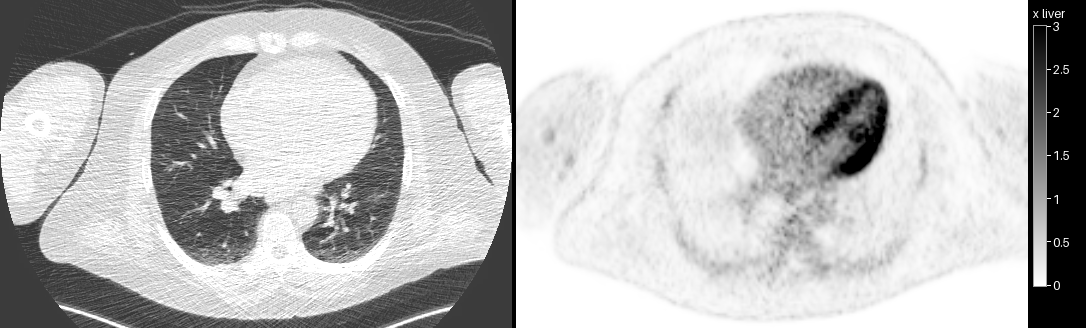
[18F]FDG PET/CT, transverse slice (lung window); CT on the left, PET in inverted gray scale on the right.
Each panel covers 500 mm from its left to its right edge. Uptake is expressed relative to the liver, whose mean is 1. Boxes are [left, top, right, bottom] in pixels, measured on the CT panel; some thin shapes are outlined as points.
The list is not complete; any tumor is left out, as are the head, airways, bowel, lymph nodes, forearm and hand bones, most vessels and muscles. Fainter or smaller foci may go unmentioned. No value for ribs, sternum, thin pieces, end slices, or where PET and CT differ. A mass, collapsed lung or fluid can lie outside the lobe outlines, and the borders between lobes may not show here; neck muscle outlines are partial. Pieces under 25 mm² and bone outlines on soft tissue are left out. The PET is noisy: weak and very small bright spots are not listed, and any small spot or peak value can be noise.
Thoracic level.
Left lower lobe, [301, 173, 398, 263], mean uptake 0.3 times the liver's. Right lower lobe, [158, 164, 268, 266], mean uptake 0.3 times the liver's. The right middle lobe is at [150, 55, 255, 202], mean uptake 0.2 times the liver's. Left upper lobe outline 332,52 354,58 389,92 400,126 401,168 398,179 370,172 348,172 370,146 376,125 375,100 361,78: mean uptake 0.2 times the liver's. Myocardium, outline 346,77 365,83 375,100 372,138 353,166 336,175 319,175 317,170 344,159 362,136 366,118 362,91 353,86 343,87 329,95 316,112 287,122 285,117 312,94, mean uptake 2.2 times the liver's. Left atrium [251, 145, 316, 190]: mean uptake 1.0 times the liver's. The right atrium is at [222, 90, 276, 152], mean uptake 0.9 times the liver's. Left ventricle, [283, 87, 365, 169], mean uptake 2.1 times the liver's. The right ventricle is at [251, 59, 347, 121], mean uptake 1.1 times the liver's. Aorta [290, 200, 315, 226]: mean uptake 0.9 times the liver's. The left deep back muscles are at [286, 268, 325, 289], mean uptake 0.4 times the liver's. Right deep back muscles, [229, 268, 275, 290], mean uptake 0.4 times the liver's. Left humerus: [501, 118, 511, 144]. The right humerus is at [24, 111, 50, 137], mean uptake 0.4 times the liver's. Sternum at [264, 37, 282, 52]. The vertebrae (parts of two levels) are at [247, 214, 310, 273] and [276, 267, 285, 275], mean uptake 1.0 times the liver's. The right ribs are at [145, 89, 159, 126] and [142, 159, 151, 192] and outline 158,227 189,259 220,274 207,275 187,268 171,252 and [241, 246, 262, 270]. The left ribs are at [387, 77, 404, 106] and [403, 148, 411, 186] and outline 384,242 383,250 373,262 363,268 339,273 314,270 297,251 298,244 301,244 320,262 348,264 363,259.